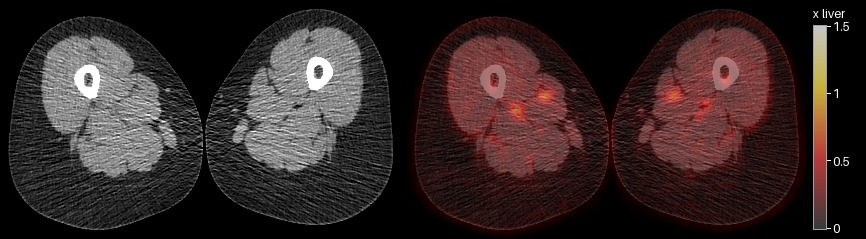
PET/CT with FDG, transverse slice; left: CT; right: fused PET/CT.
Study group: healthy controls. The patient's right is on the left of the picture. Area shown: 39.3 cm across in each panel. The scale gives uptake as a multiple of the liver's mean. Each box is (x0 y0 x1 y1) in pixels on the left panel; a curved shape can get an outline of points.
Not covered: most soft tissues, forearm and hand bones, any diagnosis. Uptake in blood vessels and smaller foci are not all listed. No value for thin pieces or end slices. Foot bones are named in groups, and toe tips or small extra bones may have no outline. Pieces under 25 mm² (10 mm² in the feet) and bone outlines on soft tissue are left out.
The slice passes through the thighs.
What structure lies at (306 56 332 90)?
Left femur, about 0.3 x liver.
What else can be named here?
Right femur: (74 64 99 98); about 0.3 x liver